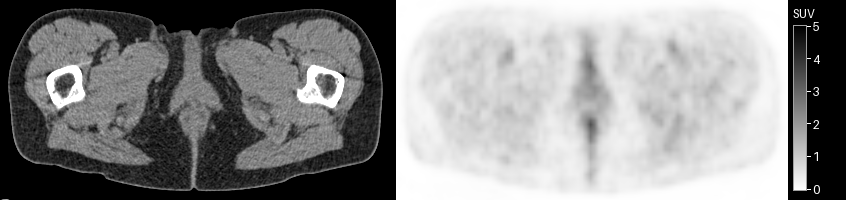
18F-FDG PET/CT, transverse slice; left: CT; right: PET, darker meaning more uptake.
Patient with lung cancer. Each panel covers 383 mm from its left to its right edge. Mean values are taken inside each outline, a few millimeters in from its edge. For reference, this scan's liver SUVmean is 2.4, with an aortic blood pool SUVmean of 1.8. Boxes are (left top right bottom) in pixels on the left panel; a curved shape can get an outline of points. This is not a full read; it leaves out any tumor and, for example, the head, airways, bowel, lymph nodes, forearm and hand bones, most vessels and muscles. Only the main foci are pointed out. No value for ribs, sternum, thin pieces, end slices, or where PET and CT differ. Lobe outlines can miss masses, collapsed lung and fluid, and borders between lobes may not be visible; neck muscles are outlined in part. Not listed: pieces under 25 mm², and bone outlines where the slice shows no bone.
Upper thighs.
On this slice:
Left gluteus maximus: (239 118 340 169); SUVmean 0.8
Right gluteus maximus: (48 121 144 163); SUVmean 0.8
Left femur: (297 65 344 107); SUVmean 1.0
Right femur: (46 65 85 108); SUVmean 0.8